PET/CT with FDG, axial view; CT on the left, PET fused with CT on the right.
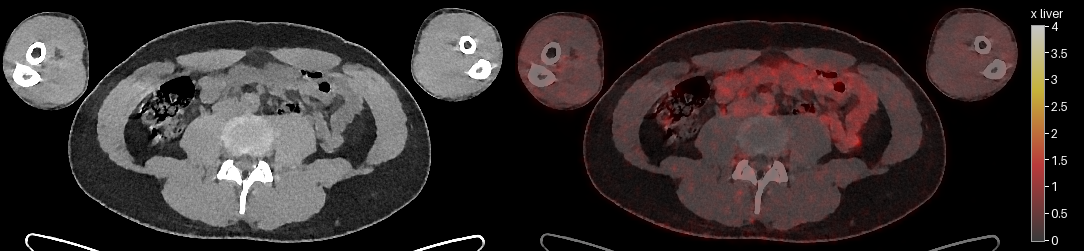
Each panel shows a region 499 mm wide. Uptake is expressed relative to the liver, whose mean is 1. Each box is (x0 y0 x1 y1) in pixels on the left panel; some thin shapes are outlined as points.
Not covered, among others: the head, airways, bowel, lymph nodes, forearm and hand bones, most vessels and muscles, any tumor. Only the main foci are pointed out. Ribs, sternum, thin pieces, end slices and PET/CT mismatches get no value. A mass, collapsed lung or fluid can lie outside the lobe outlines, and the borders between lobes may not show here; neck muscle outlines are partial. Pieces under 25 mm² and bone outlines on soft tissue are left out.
Abdominal level.
Structures:
Aorta: (242 94 260 110); mean uptake 0.7 times the liver's
Inferior vena cava: (215 98 237 114); mean uptake 0.7 times the liver's
Left deep back muscles: (251 172 320 226); mean uptake 0.2 times the liver's
Right deep back muscles: (166 170 236 223); mean uptake 0.2 times the liver's
Left psoas: (274 116 313 160); mean uptake 0.2 times the liver's
Right psoas: (181 113 222 158); mean uptake 0.2 times the liver's
Vertebrae (parts of two levels): (230 144 261 154) and (216 158 232 179) and (258 160 272 182) and (227 167 238 180) and (249 169 264 182) and (239 187 246 214)